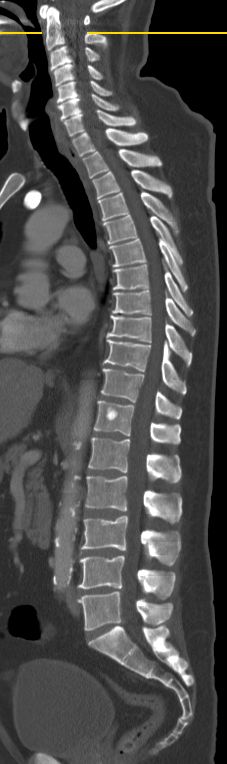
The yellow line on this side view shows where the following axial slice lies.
The line crosses the C2 vertebral body.
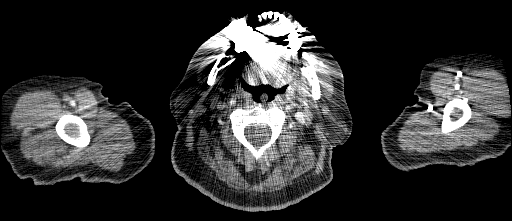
Transverse CT slice, soft-tissue window.
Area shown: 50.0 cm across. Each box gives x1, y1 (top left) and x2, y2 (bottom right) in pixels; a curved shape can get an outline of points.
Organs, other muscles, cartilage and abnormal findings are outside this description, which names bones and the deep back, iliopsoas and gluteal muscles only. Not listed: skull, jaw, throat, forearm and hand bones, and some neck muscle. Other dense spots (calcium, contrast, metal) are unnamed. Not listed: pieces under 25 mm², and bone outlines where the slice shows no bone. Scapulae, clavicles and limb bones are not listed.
C2 vertebra: x1=231 y1=108 x2=283 y2=150.